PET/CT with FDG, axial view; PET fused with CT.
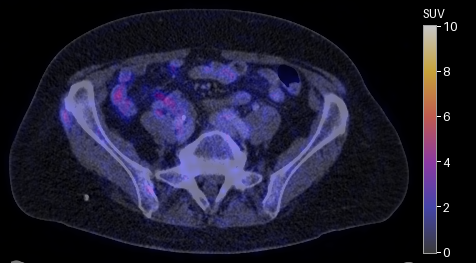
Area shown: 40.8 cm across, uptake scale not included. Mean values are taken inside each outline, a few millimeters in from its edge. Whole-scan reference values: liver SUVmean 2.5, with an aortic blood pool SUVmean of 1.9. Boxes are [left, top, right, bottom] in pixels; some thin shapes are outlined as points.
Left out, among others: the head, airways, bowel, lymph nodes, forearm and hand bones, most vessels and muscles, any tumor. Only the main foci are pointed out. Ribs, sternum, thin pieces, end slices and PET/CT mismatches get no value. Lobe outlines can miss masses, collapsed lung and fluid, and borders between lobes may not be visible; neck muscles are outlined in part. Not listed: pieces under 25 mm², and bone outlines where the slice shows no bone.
Pelvic level.
On this slice:
- Left iliac artery: [225, 110, 249, 136]
- Right iliac artery: [174, 114, 186, 127]
- Left iliac vein: [210, 111, 238, 138]; mean SUV 1.8, below the liver
- Right iliac vein: [176, 122, 193, 141]
- Left paraspinal muscles: [217, 196, 259, 226]; mean SUV 0.8
- Right paraspinal muscles: [162, 194, 201, 226]; mean SUV 0.6
- Right gluteus maximus: [108, 191, 133, 209]
- Left gluteus medius: outline 336,137 341,137 343,144 332,166 295,200 287,203 283,200 294,174; mean SUV 0.7
- Right gluteus medius: outline 68,124 76,125 127,174 135,188 133,197 105,176 86,167 74,155 66,138; mean SUV 0.8
- Left psoas muscle: [247, 107, 278, 143]; mean SUV 1.0
- Left iliacus muscle: outline 317,111 319,123 309,143 286,163 277,166 279,154 296,137 307,132; mean SUV 0.7
- Right psoas muscle: [142, 111, 175, 143]; mean SUV 1.1
- Right iliacus muscle: outline 102,119 135,148 138,158 133,158 123,152 111,140 103,126
- Left iliac bone: outline 330,91 341,97 346,105 344,132 308,156 290,174 279,199 278,212 271,218 263,210 262,203 271,174 289,164 310,143 322,118 324,94; mean SUV 1.1
- Right iliac bone: outline 82,79 92,82 96,115 105,135 131,161 149,170 149,180 158,201 158,207 150,217 139,207 137,190 128,171 66,109 65,97 71,85; mean SUV 1.3
- Sacrum: outline 187,156 223,164 242,164 243,170 261,174 261,180 242,190 231,186 226,195 214,203 225,183 225,176 199,173 193,181 209,202 209,206 202,209 184,187 179,187 176,178 170,184 150,173 176,167 180,159; mean SUV 1.3
- Vertebra: [183, 131, 246, 163]; mean SUV 1.5